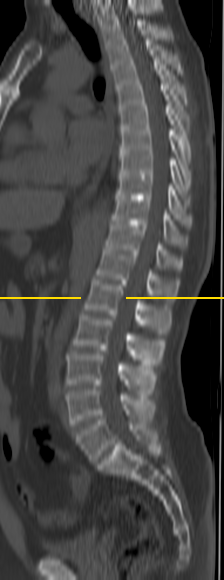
Sagittal CT along the spine; the yellow line, broken over the vertebra, marks the level of the next picture.
The slice is at L1.
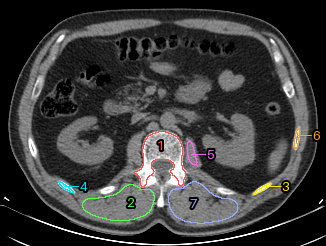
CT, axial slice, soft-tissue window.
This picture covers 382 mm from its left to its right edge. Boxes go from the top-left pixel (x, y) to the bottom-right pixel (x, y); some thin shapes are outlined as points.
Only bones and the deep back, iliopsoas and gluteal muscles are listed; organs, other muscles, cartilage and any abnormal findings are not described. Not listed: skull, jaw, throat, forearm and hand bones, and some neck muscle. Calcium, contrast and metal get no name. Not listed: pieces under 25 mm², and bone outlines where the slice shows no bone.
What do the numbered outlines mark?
1: L1 vertebra
2: right deep back muscles
3: left 11th rib
4: right 11th rib
5: left psoas
6: left 10th rib
7: left deep back muscles
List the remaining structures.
Part of T12: (157, 191) to (162, 206) and (168, 177) to (176, 184) and (148, 177) to (155, 184)
Left 9th rib: (285, 90) to (292, 97)
Left 12th rib: (217, 188) to (234, 193)
Right 9th rib: (32, 87) to (39, 95)
Right 10th rib: (29, 139) to (35, 156)
Right 12th rib: (99, 186) to (113, 193)
Right psoas: (127, 136) to (139, 162)